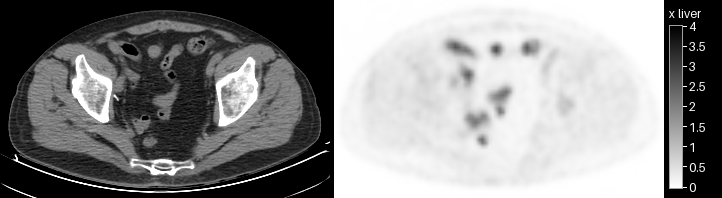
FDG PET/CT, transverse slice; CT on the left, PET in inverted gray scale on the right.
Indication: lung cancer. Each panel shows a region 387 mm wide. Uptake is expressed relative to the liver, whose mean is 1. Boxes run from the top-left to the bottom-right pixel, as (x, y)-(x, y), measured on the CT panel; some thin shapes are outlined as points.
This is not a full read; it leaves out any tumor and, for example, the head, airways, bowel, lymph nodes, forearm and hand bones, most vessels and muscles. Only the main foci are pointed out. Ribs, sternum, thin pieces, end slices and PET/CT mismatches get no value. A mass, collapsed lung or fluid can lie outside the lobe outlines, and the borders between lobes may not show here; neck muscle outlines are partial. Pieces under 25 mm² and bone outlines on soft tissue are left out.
Pelvic level.
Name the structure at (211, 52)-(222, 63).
Left external iliac or femoral artery.
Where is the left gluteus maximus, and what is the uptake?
Outline (291, 119) (294, 119) (293, 127) (285, 141) (247, 151) (210, 169) (201, 167) (206, 158) (236, 137); mean uptake 0.3 times the liver's.
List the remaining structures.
Right gluteus minimus: outline (56, 66) (63, 69) (67, 89) (84, 110) (84, 115) (68, 107) (55, 94) (52, 80); mean uptake 0.4 times the liver's
Left iliopsoas: (216, 45)-(268, 76); mean uptake 0.3 times the liver's
Left gluteus medius: (241, 73)-(297, 130); mean uptake 0.3 times the liver's
Right iliopsoas: (64, 45)-(112, 77); mean uptake 0.4 times the liver's
Left external iliac or femoral vein: (206, 61)-(214, 76)
Right gluteus medius: (29, 70)-(62, 121); mean uptake 0.5 times the liver's
Left ilium and acetabulum: (217, 58)-(257, 125); mean uptake 0.5 times the liver's
Right external iliac vein: (115, 78)-(123, 92)
Sacrum: (130, 159)-(193, 174); mean uptake 0.2 times the liver's
Right ilium: (72, 55)-(111, 122); mean uptake 0.6 times the liver's
Left gluteus minimus: outline (270, 68) (277, 70) (276, 85) (271, 97) (252, 117) (242, 120) (258, 97); mean uptake 0.3 times the liver's
Right gluteus maximus: outline (33, 115) (61, 123) (115, 149) (123, 156) (128, 167) (122, 168) (98, 157) (42, 143) (34, 134); mean uptake 0.4 times the liver's
Further areas of uptake in the abdomen or pelvis: (117, 43)-(133, 51), (159, 46)-(165, 52), (190, 44)-(196, 51), (130, 71)-(136, 78) and (164, 91)-(172, 96); brightest of these: peak uptake 2.8 times the liver's mean.